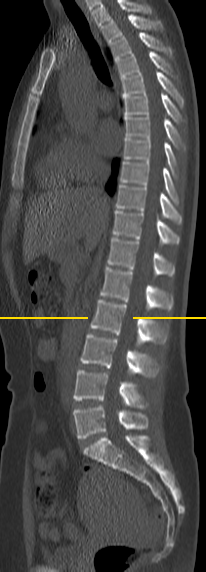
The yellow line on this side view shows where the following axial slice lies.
The slice is at L2.
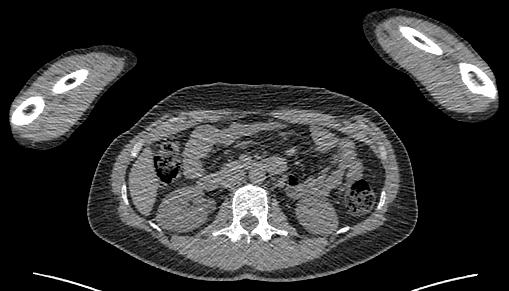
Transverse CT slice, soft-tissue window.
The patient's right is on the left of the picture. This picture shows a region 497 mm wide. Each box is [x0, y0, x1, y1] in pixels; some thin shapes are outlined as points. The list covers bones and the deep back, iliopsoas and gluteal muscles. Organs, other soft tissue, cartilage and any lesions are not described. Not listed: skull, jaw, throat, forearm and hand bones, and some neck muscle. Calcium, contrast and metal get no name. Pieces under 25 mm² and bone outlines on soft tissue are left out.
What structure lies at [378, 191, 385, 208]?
Left 11th rib.
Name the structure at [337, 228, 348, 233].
Left 12th rib.
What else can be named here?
L2 vertebra: outline 248,185 265,191 267,224 287,232 287,235 272,233 270,238 263,239 254,231 260,222 251,213 240,217 239,225 245,231 234,241 225,233 214,235 232,224 235,192
Left psoas: [271, 200, 285, 224]
Right 11th rib: [121, 186, 126, 204]
Right 12th rib: [151, 223, 160, 230]
Left deep back muscles: [252, 236, 319, 268]
Right psoas: [218, 202, 227, 224]
Right deep back muscles: [175, 239, 243, 268]